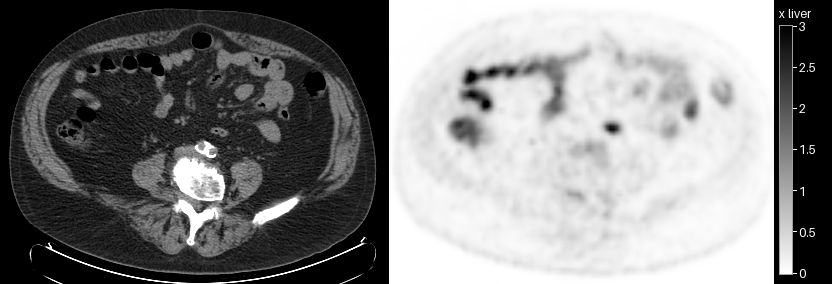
[18F]FDG PET/CT, transverse slice; left: CT; right: PET, darker meaning more uptake.
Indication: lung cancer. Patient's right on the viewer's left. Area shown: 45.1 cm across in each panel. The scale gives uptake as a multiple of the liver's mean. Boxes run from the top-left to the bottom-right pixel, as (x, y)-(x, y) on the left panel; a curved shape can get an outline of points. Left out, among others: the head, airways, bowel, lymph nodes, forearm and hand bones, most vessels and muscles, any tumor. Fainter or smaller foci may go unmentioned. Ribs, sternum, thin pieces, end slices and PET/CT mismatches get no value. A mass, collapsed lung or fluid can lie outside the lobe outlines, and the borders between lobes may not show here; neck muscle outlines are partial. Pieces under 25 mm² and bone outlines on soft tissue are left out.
Level of the iliac crests.
On this slice:
Left common iliac artery: (206, 146)-(217, 157)
Right common iliac artery: (195, 141)-(209, 153)
Right common iliac vein: (177, 147)-(189, 154)
Left deep back muscles: (199, 218)-(251, 255); mean uptake 0.3 times the liver's
Right deep back muscles: (133, 208)-(187, 251); mean uptake 0.3 times the liver's
Left psoas: (231, 161)-(260, 198); mean uptake 0.3 times the liver's
Right psoas: (135, 156)-(164, 193); mean uptake 0.3 times the liver's
Left ilium: outline (295, 197) (296, 203) (282, 214) (262, 223) (254, 221) (258, 213)
Vertebrae (parts of two levels): (178, 168)-(224, 200) and (174, 201)-(183, 210) and outline (183, 203) (189, 205) (197, 214) (205, 210) (213, 211) (212, 216) (204, 220) (195, 231) (191, 245) (187, 243) (191, 222) (189, 216) (182, 210); mean uptake 0.4 times the liver's
There is also increased uptake at (75, 90)-(101, 109), (76, 70)-(92, 83), (96, 68)-(112, 76), (217, 124)-(228, 131), (65, 121)-(75, 128) and (116, 68)-(126, 75) (brightest of these: peak above 3 times the liver's mean, the top of the scale), outside the named organs.